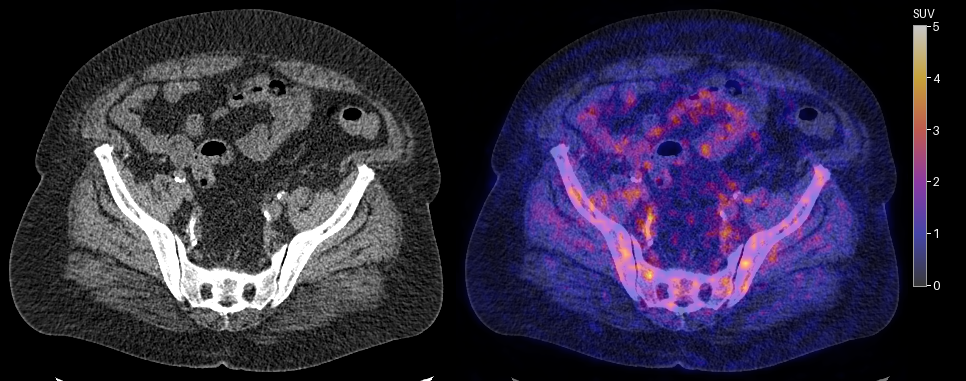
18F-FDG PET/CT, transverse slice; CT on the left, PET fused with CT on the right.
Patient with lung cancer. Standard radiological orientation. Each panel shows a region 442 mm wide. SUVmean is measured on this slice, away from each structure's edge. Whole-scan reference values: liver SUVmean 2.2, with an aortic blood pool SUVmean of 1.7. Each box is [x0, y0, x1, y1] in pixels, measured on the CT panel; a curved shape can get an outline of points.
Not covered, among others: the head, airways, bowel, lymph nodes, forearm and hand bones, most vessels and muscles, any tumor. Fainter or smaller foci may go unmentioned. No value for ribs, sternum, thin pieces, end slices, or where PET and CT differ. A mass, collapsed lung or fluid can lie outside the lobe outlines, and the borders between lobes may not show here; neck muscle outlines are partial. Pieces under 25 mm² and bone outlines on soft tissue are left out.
Pelvic level.
The left iliac artery is at [277, 191, 287, 200]. Right iliac artery: [174, 170, 185, 181]. The left iliac vein is at [269, 201, 282, 218]. Right iliac vein at [180, 184, 193, 200]. The left deep back muscles are at [234, 311, 258, 329], SUVmean 1.0. Right deep back muscles, [192, 308, 221, 326], SUVmean 1.2. Left gluteus maximus, [276, 268, 382, 329], SUVmean 0.9. Right gluteus maximus, [66, 253, 178, 326], SUVmean 0.8. Left gluteus medius, [311, 194, 398, 275], SUVmean 1.2. Right gluteus medius, [71, 185, 158, 270], SUVmean 1.3. Left gluteus minimus outline 369,184 375,187 375,197 364,223 344,240 325,244 329,236 353,217: SUVmean 1.3. The right gluteus minimus is at outline 94,168 101,173 114,203 144,233 144,238 135,237 103,209 95,195, SUVmean 1.2. The left iliopsoas is at [285, 171, 358, 230], SUVmean 1.4. Right iliopsoas, [119, 168, 179, 221], SUVmean 1.6. Left ilium, outline 360,165 370,168 373,178 362,191 352,215 336,232 316,245 287,297 274,306 272,302 279,289 283,261 292,239 303,231 318,227 356,190, SUVmean 2.1. Right ilium outline 103,144 111,147 111,160 131,198 173,234 179,267 178,298 166,284 148,234 123,212 112,197 102,165 94,152: SUVmean 2.1. Sacrum outline 179,241 191,264 208,271 218,268 249,276 268,270 274,254 284,248 276,274 275,295 261,309 243,307 228,312 225,315 227,324 225,316 218,310 192,306 180,289: SUVmean 2.2.